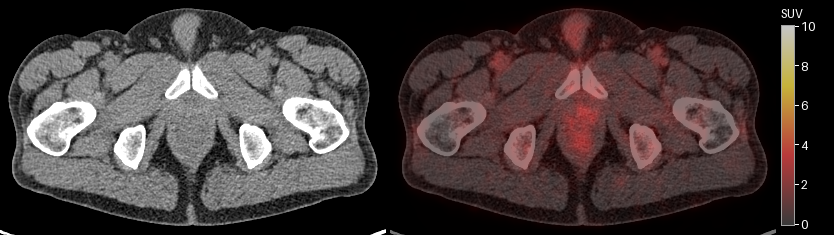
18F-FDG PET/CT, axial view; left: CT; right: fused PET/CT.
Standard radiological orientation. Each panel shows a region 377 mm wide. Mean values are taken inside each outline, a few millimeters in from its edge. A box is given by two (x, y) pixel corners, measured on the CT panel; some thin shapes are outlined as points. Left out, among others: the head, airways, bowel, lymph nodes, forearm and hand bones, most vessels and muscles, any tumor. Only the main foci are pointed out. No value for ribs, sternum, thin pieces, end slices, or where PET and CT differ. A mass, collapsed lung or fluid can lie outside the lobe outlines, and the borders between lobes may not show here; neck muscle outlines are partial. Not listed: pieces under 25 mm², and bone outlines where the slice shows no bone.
Pelvis.
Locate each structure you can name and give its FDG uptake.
Left gluteus maximus (206, 150)-(358, 208): SUVmean 0.5. The right gluteus maximus is at (25, 155)-(174, 208), SUVmean 0.5. Left iliopsoas (278, 62)-(309, 91): SUVmean 0.6. The right iliopsoas is at (70, 70)-(98, 94), SUVmean 0.8. Left ischium (239, 124)-(271, 168): SUVmean 1.4. Left pubic body, (192, 65)-(217, 101), SUVmean 1.8. Right ischium, (115, 125)-(145, 168), SUVmean 1.4. Right pubic body (166, 69)-(189, 100): SUVmean 1.8. The left femur is at (282, 96)-(348, 153), SUVmean 0.7. Right femur, (27, 100)-(96, 155), SUVmean 0.6.